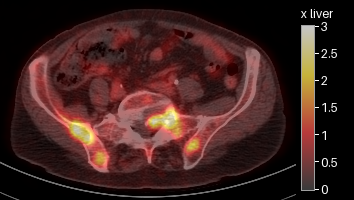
18F-FDG PET/CT, axial slice; PET fused with CT.
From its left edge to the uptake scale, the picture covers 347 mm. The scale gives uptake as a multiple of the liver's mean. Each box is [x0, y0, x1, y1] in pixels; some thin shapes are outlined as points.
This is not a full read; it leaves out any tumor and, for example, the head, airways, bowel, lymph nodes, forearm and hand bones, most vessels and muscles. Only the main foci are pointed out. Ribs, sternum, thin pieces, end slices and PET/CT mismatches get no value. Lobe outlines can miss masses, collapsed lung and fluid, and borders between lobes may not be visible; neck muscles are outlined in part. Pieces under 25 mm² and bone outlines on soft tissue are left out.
Pelvis.
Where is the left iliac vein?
At [149, 81, 172, 95].
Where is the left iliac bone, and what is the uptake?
Outline 248,48 259,54 253,98 242,111 211,136 199,160 193,166 185,168 185,145 197,131 202,119 227,113 242,96 248,74; about 0.8 x liver.
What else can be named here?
Right iliac artery: [112, 80, 120, 87]
Right gluteus medius: outline 25,96 74,135 84,150 83,154 63,147 44,134 28,113 24,103; about 0.3 x liver
Right gluteus maximus: [71, 158, 85, 166]
Right psoas muscle: [89, 79, 108, 108]; about 0.5 x liver
Left paraspinal muscles: [155, 148, 179, 169]; about 0.3 x liver
Sacrum: outline 168,106 180,115 201,116 200,124 177,138 155,146 149,161 143,148 135,148 124,142 116,144 97,135 93,129 109,117 116,120 131,117 136,119 133,120 131,130 141,138 149,139 160,130 162,124 158,121 145,124 145,121 163,113; about 0.7 x liver outside the focus
Right paraspinal muscles: [112, 149, 144, 171]; about 0.4 x liver
Right iliac vein: [111, 87, 122, 98]
Left iliac artery: [169, 75, 177, 84]
Left gluteus maximus: [205, 150, 225, 162]
Right iliacus muscle: outline 51,92 65,107 80,107 86,110 90,116 89,119 77,120 66,116 53,102; about 0.6 x liver
Vertebra: [118, 91, 170, 118]; about 0.8 x liver
Left iliacus muscle: outline 242,83 240,98 229,109 215,114 201,110 201,107 211,102 233,95; about 0.3 x liver
Left gluteus medius: outline 266,77 273,86 273,101 266,119 239,140 211,148 213,139 256,103; about 0.3 x liver
Left psoas muscle: [176, 78, 202, 100]; about 0.3 x liver
Right iliac bone: outline 42,56 47,58 45,77 49,100 69,121 89,125 108,156 107,171 99,171 89,163 86,150 74,127 69,128 55,119 32,97 29,66; about 0.9 x liver outside the focus
There is a focus of increased uptake in the right iliac bone (up to 2.9 x liver), at [71, 122, 92, 142]. Focal uptake in the sacrum, at [150, 111, 176, 127]: up to 2.8 x liver.